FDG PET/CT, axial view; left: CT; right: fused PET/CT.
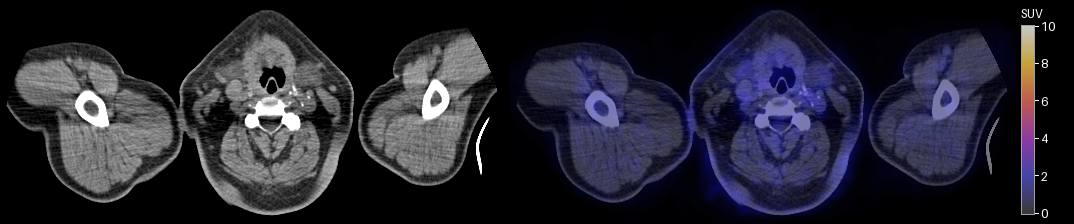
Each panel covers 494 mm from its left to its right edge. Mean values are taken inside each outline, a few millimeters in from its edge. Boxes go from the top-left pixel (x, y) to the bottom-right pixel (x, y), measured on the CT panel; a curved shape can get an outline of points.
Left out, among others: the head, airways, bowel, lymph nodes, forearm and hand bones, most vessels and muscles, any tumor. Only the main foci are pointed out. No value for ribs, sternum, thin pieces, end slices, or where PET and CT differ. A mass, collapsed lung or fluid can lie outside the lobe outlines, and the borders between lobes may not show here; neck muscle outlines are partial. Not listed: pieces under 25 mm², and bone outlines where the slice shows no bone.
Middle of the neck.
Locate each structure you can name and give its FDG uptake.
| Structure | Location | Uptake |
|---|---|---|
| left humerus | (422, 80) to (448, 120) | mean SUV 1.1 |
| right humerus | (75, 91) to (108, 128) | mean SUV 1.4 |
| cervical vertebrae (parts of two levels) | outline (279, 101) (285, 106) (283, 112) (286, 115) (292, 113) (297, 116) (298, 123) (286, 125) (282, 122) (281, 114) (264, 112) (255, 116) (257, 125) (246, 125) (247, 115) (254, 115) (256, 112) (256, 104) (260, 103) (264, 109) (274, 110) and (287, 124) to (298, 129) | - |